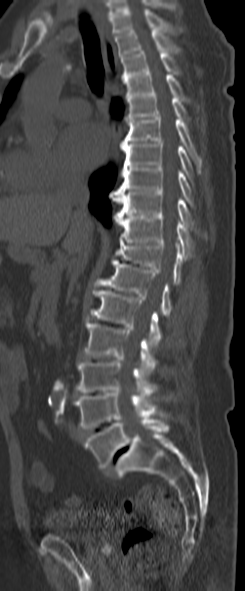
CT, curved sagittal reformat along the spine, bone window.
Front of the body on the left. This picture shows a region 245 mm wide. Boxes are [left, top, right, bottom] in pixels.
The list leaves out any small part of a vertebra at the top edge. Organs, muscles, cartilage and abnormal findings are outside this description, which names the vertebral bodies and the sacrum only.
The vertebral bodies shown are:
- C7: [108, 0, 127, 14] (only partly shown)
- T1: [111, 12, 130, 32]
- T2: [117, 33, 139, 53]
- T3: [122, 54, 146, 75]
- T4: [126, 74, 152, 95]
- T5: [129, 96, 157, 116]
- T6: [128, 120, 160, 140]
- T7: [126, 144, 161, 164]
- T8: [123, 168, 161, 189]
- T9: [121, 193, 161, 215]
- T10: [123, 216, 161, 242]
- T11: [120, 246, 161, 268]
- T12: [110, 264, 152, 294]
- L1: [98, 291, 139, 325]
- L2: [87, 324, 125, 356]
- L3: [80, 363, 118, 392]
- L4: [79, 393, 118, 426]
- L5: [87, 423, 127, 463]
- Sacrum and coccyx: [116, 432, 208, 560]